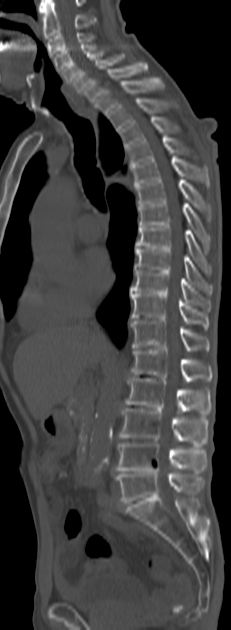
Sagittal CT following the curve of the spine, bone window.
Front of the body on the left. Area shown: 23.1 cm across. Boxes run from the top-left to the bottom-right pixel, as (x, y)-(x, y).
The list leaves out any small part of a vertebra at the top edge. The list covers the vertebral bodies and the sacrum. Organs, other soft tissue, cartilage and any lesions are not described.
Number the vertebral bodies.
C2 at (42, 0)-(59, 38) (only partly shown). C3: (48, 37)-(63, 52). The C4 vertebra is at (55, 53)-(69, 67). C5 at (61, 65)-(78, 81). C6 at (74, 75)-(87, 88). The C7 vertebra is at (86, 85)-(100, 99). The T1 vertebra is at (97, 94)-(115, 111). The T2 vertebra is at (109, 109)-(130, 127). The T3 vertebra is at (121, 126)-(141, 144). T4 at (130, 143)-(151, 161). T5: (133, 162)-(158, 182). The T6 vertebra is at (138, 183)-(164, 203). T7 at (139, 204)-(169, 224). The T8 vertebra is at (141, 228)-(171, 248). T9 at (138, 249)-(171, 271). T10: (136, 273)-(168, 293). T11: (134, 294)-(165, 317). T12 at (135, 322)-(166, 346). L1 at (135, 348)-(167, 374). The L2 vertebra is at (130, 378)-(164, 407). The L3 vertebra is at (122, 408)-(160, 437). L4: (119, 444)-(157, 470). The L5 vertebra is at (120, 471)-(157, 500). Sacrum and coccyx at (126, 492)-(211, 620).